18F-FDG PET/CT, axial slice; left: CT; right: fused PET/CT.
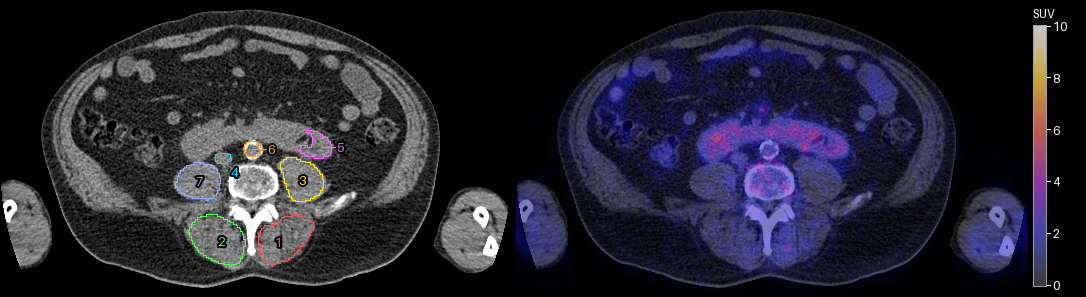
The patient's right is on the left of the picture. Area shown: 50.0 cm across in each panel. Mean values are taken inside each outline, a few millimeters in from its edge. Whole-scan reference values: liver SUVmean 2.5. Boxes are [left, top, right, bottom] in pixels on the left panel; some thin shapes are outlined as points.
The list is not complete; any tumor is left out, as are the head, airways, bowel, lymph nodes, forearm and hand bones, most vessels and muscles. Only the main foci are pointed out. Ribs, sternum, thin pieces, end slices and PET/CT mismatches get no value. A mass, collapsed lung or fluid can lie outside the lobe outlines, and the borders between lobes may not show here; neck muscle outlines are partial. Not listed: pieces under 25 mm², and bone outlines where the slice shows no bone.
Level of the iliac crests.
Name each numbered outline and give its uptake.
1: left deep back muscles, SUVmean 1.5
2: right deep back muscles, SUVmean 1.1
3: left psoas, SUVmean 1.0
4: inferior vena cava
5: left kidney, SUVmean 3.1, above the liver
6: aorta, SUVmean 2.2, similar to the liver
7: right psoas, SUVmean 1.1
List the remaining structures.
Left ilium: [315, 191, 356, 213]
Vertebrae (parts of two levels): [226, 164, 277, 200] and [266, 204, 277, 218] and outline 235,208 245,211 251,219 261,210 267,210 270,214 271,221 261,220 254,230 253,253 248,250 246,225 234,216 237,212; SUVmean 2.4
Increased uptake in or close to the left kidney lies at [286, 143, 291, 150] and [296, 132, 301, 138]; brightest of these: peak SUV 5.1 in this picture.
There is increased uptake at [196, 133, 205, 142] (peak SUV 5.9 in this picture).